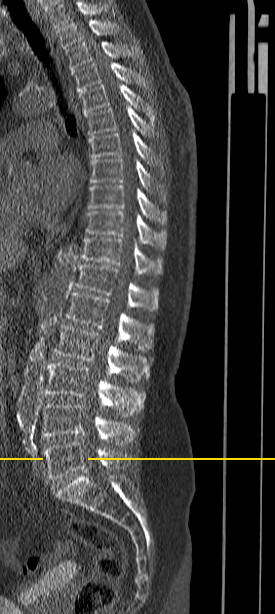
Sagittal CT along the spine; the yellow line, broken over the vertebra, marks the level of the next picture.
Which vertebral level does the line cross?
The slice is at L5.
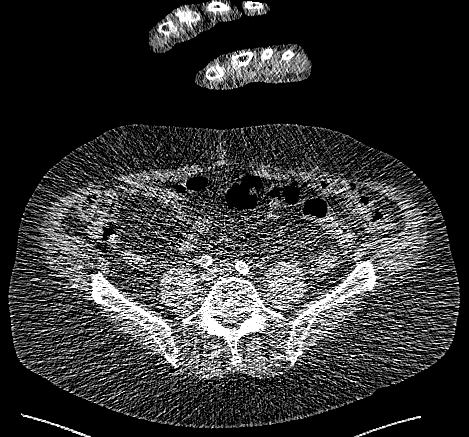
Transverse CT slice, soft-tissue window.
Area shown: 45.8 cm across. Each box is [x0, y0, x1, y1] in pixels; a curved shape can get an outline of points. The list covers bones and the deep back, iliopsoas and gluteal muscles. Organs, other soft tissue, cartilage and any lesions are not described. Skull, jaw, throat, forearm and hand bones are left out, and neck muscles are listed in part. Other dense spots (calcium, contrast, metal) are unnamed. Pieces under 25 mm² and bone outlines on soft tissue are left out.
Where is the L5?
Outline 231,277 247,280 260,302 281,316 277,320 260,322 254,331 237,339 239,360 236,363 232,361 232,349 224,336 212,334 205,325 183,321 202,307 216,282.
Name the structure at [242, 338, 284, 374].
Left paraspinal muscles.
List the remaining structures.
Left iliac bone: outline 366,261 375,268 375,284 315,319 302,341 301,353 291,363 287,346 292,323
Right psoas muscle: [160, 269, 200, 309]
Left psoas muscle: [263, 263, 304, 305]
Right paraspinal muscles: [181, 337, 230, 376]
Right gluteus medius: [109, 315, 154, 350]
Right iliac bone: outline 99,273 125,299 168,326 177,351 174,363 165,357 147,329 95,301 91,283
Left gluteus medius: [306, 295, 364, 343]